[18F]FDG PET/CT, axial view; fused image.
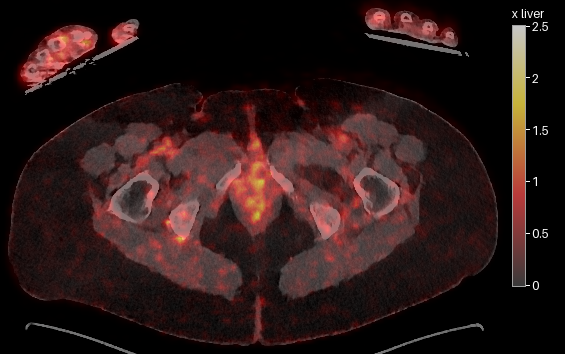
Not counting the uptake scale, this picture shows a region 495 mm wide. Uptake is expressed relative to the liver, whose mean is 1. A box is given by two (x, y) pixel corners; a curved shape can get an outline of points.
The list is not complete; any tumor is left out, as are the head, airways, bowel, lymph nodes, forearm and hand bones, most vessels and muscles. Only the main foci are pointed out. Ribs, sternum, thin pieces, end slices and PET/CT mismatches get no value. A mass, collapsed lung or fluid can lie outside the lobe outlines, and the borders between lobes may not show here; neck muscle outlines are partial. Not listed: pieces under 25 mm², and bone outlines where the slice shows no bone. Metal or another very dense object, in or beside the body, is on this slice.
Pelvis.
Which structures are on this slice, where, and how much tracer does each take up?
Anatomy and uptake:
Left gluteus maximus: (283, 213)-(413, 297); about 0.2 x liver
Right gluteus maximus: (103, 221)-(239, 294); about 0.3 x liver
Left iliopsoas muscle: (352, 158)-(364, 171)
Right iliopsoas muscle: (146, 161)-(160, 174)
Left ischium: (308, 203)-(340, 239); about 0.5 x liver
Left pubis: outline (265, 162) (269, 162) (291, 182) (297, 191) (297, 199) (290, 196) (273, 179)
Right ischium: (169, 201)-(198, 239); about 0.5 x liver
Right ischiopubic ramus: outline (238, 163) (241, 166) (240, 171) (229, 182) (225, 190) (218, 193) (213, 191) (216, 183) (230, 168)
Left femur: (355, 166)-(400, 216); about 0.2 x liver
Right femur: (110, 172)-(158, 222); about 0.2 x liver